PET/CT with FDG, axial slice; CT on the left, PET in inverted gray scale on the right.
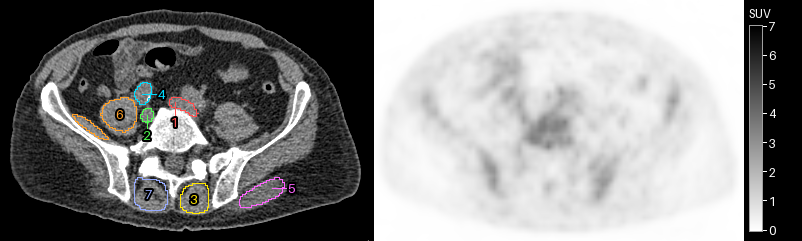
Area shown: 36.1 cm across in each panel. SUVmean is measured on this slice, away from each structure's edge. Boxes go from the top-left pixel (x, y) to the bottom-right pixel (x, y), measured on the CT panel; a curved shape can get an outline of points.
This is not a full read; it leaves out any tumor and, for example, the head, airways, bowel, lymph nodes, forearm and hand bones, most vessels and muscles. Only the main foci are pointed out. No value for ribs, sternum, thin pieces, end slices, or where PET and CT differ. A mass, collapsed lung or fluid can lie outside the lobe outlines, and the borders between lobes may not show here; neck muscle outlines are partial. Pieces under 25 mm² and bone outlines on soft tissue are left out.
Pelvis.
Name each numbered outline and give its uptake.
1: left iliac vein, SUVmean 1.8
2: right iliac vein
3: left deep back muscles, SUVmean 0.9
4: right iliac artery, SUVmean 1.8
5: left gluteus maximus, SUVmean 0.7
6: right psoas and iliacus, SUVmean 0.9
7: right deep back muscles, SUVmean 0.7
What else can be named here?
Left iliac artery: (182, 86) to (207, 110); SUVmean 2.0
Right gluteus maximus: (86, 183) to (107, 199)
Left gluteus medius: outline (309, 103) (316, 106) (315, 136) (310, 149) (259, 181) (245, 184) (243, 174) (252, 160) (287, 139) (302, 122); SUVmean 0.8
Right gluteus medius: outline (45, 116) (70, 129) (96, 151) (107, 171) (104, 181) (98, 181) (49, 136) (43, 127); SUVmean 0.8
Left psoas: (214, 103) to (251, 139); SUVmean 0.8
Left iliacus: outline (289, 99) (291, 99) (290, 116) (279, 132) (261, 144) (248, 149) (240, 147) (242, 143) (275, 128) (285, 115)
Left ilium: outline (299, 82) (307, 83) (310, 95) (296, 124) (245, 162) (236, 185) (236, 196) (214, 207) (215, 185) (231, 162) (235, 148) (258, 150) (282, 132) (291, 116); SUVmean 2.1
Right ilium: outline (49, 82) (56, 85) (62, 105) (78, 125) (102, 142) (121, 146) (130, 191) (127, 202) (109, 192) (108, 165) (97, 146) (43, 108) (42, 89); SUVmean 1.9
Sacrum: (195, 151) to (231, 173) and (122, 148) to (128, 164); SUVmean 1.6
Vertebra: (131, 108) to (205, 153) and outline (155, 162) (156, 170) (160, 173) (170, 174) (181, 179) (174, 195) (169, 192) (171, 183) (168, 178) (145, 175) (145, 171) and (194, 170) to (202, 179); SUVmean 2.8